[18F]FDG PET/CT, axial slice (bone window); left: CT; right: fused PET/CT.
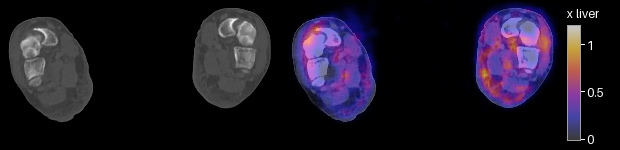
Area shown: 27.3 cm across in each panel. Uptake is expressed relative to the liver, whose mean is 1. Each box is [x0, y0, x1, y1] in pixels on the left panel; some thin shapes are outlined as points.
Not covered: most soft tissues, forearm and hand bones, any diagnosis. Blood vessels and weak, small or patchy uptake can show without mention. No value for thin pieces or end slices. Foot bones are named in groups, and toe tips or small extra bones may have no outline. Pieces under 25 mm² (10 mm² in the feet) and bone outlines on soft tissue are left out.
Ankle or foot level.
Anatomy and uptake:
- Left tarsal bones: [219, 18, 257, 72]; about 0.3 x liver
- Right tarsal bones: [20, 27, 56, 86]; about 0.3 x liver